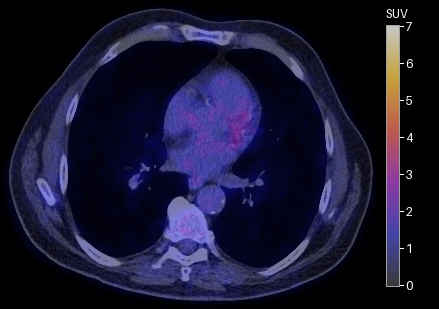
PET/CT with FDG, axial view; PET fused with CT.
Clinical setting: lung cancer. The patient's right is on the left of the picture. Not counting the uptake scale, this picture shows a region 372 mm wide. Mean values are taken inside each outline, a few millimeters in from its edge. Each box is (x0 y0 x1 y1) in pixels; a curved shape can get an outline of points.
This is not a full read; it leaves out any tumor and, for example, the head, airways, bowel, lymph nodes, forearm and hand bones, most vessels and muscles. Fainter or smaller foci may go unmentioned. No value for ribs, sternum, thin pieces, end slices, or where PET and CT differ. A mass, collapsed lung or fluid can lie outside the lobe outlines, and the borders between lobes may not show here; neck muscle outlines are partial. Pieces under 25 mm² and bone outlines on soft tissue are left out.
Thoracic level.
Anatomy and uptake:
- Lower lobe of the left lung: (214 151 325 266); mean SUV 0.4
- Lower lobe of the right lung: (67 145 186 255); mean SUV 0.3
- Middle lobe of the right lung: (69 42 216 155); mean SUV 0.3
- Upper lobe of the left lung: (226 50 325 169); mean SUV 0.3
- Upper lobe of the right lung: (143 42 202 50)
- Heart muscle: (227 105 256 137); mean SUV 2.2
- Left atrium: (172 139 234 177); mean SUV 1.5
- Right atrium: (161 87 190 134); mean SUV 1.4
- Right ventricle: (197 70 251 115); mean SUV 1.4
- Aorta: (189 107 219 138) and (197 185 225 214); mean SUV 1.6
- Left paraspinal muscles: (192 264 240 286); mean SUV 0.9
- Right paraspinal muscles: (137 261 179 281); mean SUV 0.9
- Right scapula: (37 178 54 205)
- Sternum: (186 27 224 44)
- Vertebrae (parts of two levels): (169 204 208 243) and (152 250 206 267) and (181 267 190 280); mean SUV 1.6
- Right ribs: (101 47 116 63) and (66 96 77 124) and (60 156 66 194) and outline 78,238 103,255 117,259 122,263 100,263 84,251
- Left ribs: (294 67 302 80) and (326 122 333 155) and (318 182 330 214) and (208 233 215 252) and outline 304,241 307,243 294,260 273,274 260,274 260,272 265,272 267,268 273,267 286,258